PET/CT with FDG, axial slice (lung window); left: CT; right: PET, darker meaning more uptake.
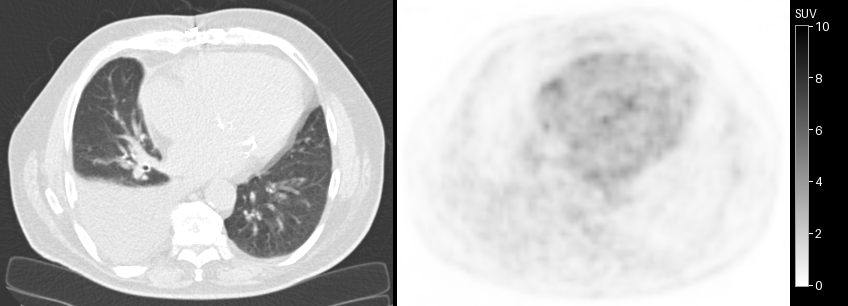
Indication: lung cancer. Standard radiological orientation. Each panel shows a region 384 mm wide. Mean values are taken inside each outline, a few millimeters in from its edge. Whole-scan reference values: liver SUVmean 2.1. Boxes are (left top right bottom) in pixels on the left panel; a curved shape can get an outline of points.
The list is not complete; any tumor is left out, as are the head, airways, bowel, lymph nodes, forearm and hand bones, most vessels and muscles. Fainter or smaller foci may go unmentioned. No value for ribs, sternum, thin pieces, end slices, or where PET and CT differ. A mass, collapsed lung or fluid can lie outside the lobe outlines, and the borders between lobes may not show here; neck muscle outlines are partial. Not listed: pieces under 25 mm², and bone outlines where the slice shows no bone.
Chest.
Anatomy and uptake:
Left lower lobe: (224 163 331 259); SUVmean 0.6, well below the liver
Right middle lobe: (72 58 168 185) and (140 138 161 159) and (126 155 135 162); SUVmean 0.5, well below the liver
Left upper lobe: (269 104 331 168); SUVmean 0.6, well below the liver
Myocardium: outline 275,61 291,67 299,76 302,111 288,138 274,154 252,158 250,153 262,149 280,131 292,108 292,86 286,73 270,71 261,74 252,81 239,102 223,112 215,122 212,112 246,73; SUVmean 2.2, similar to the liver
Left atrium: (170 129 246 177); SUVmean 2.3, similar to the liver
Right atrium: (143 81 208 138); SUVmean 2.4, similar to the liver
Left ventricle: (216 72 291 154); SUVmean 2.2, similar to the liver
Right ventricle: (180 52 274 112); SUVmean 2.3, similar to the liver
Aorta: (204 179 235 209); SUVmean 1.8, similar to the liver
Left deep back muscles: (204 263 254 282); SUVmean 0.7
Right deep back muscles: (150 264 191 283); SUVmean 0.7
Right scapula: (46 191 61 211)
Sternum: (177 29 215 48)
Vertebrae (parts of three levels): (188 203 203 207) and (174 205 220 245) and (179 254 218 266) and (194 269 201 280)
Right ribs: outline 99,56 102,57 92,67 78,93 66,149 64,121 70,98 83,73 and (66 175 75 208) and (76 226 98 260) and (172 243 179 254) and (116 266 145 275)
Left ribs: outline 263,33 280,39 296,50 316,76 317,83 280,46 269,41 261,41 260,36 and (327 110 336 143) and (329 170 339 198) and outline 320,227 322,228 316,240 299,259 286,265 278,265 291,258 293,253 300,249 and (218 236 231 257)